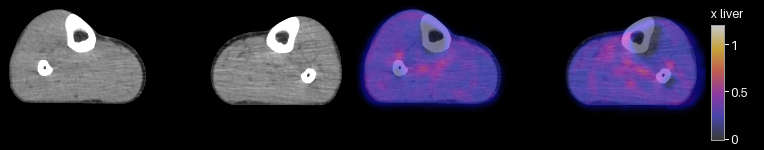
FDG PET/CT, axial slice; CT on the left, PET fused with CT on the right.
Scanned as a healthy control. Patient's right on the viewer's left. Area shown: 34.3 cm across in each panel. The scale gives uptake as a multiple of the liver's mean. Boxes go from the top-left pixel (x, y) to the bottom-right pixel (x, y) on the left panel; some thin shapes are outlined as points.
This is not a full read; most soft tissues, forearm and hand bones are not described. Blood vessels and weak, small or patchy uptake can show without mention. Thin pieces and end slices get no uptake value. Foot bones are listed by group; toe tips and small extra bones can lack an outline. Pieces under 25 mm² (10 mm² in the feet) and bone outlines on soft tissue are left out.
The slice passes through the lower legs.
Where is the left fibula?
At (301, 68) to (315, 82).
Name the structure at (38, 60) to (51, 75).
Right fibula.
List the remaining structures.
Right tibia: (65, 14) to (95, 52); mean uptake 0.1 times the liver's
Left tibia: (267, 17) to (299, 53); mean uptake 0.2 times the liver's